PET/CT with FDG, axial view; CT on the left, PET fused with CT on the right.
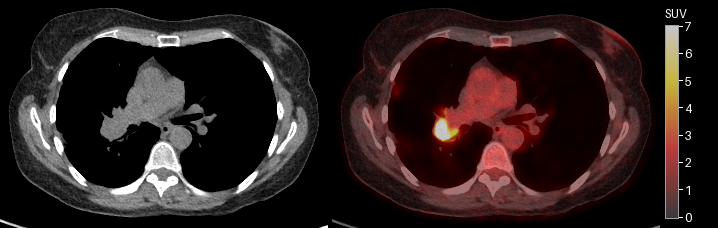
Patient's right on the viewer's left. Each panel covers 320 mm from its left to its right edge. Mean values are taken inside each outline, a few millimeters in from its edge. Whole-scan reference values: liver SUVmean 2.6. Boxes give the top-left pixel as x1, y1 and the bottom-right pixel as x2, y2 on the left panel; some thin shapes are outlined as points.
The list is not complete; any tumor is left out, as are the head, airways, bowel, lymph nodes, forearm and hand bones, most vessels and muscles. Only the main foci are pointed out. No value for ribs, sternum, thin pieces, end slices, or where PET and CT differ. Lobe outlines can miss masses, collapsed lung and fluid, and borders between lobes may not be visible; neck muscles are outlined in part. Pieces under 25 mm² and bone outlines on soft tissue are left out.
Thoracic level.
Lower lobe of the left lung x1=180 y1=130 x2=269 y2=190: mean SUV 0.4, well below the liver. Lower lobe of the right lung, x1=63 y1=124 x2=158 y2=186, mean SUV 0.6, well below the liver. Middle lobe of the right lung: x1=70 y1=96 x2=106 y2=126. Upper lobe of the left lung x1=154 y1=39 x2=276 y2=144: mean SUV 0.3, well below the liver. Upper lobe of the right lung x1=57 y1=37 x2=156 y2=133: mean SUV 0.3, well below the liver. The aorta is at x1=136 y1=67 x2=163 y2=96 and x1=170 y1=125 x2=192 y2=149, mean SUV 1.9, below the liver. Pulmonary artery, x1=123 y1=78 x2=184 y2=123 and x1=198 y1=124 x2=207 y2=135, mean SUV 2.1, below the liver. Left paraspinal muscles x1=165 y1=187 x2=194 y2=204: mean SUV 1.0. Right paraspinal muscles, x1=132 y1=185 x2=156 y2=202, mean SUV 0.9. Left scapula at x1=277 y1=122 x2=295 y2=152. The right scapula is at x1=31 y1=109 x2=49 y2=147. Sternum: x1=157 y1=36 x2=179 y2=46. Vertebra, x1=148 y1=143 x2=177 y2=170 and x1=147 y1=178 x2=177 y2=193, mean SUV 2.3. Right ribs at x1=94 y1=31 x2=115 y2=39 and x1=58 y1=65 x2=66 y2=80 and x1=50 y1=107 x2=55 y2=123 and x1=55 y1=139 x2=62 y2=155 and x1=113 y1=167 x2=148 y2=193 and x1=71 y1=169 x2=86 y2=185. Left ribs at x1=223 y1=33 x2=231 y2=37 and x1=264 y1=64 x2=273 y2=80 and x1=277 y1=104 x2=282 y2=119 and x1=267 y1=138 x2=276 y2=156 and x1=234 y1=174 x2=254 y2=193 and x1=187 y1=184 x2=203 y2=194.
There is a focus of increased uptake in the chest, right of the midline, next to the lower lobe of the right lung and the middle lobe of the right lung (peak above the display maximum of SUV 7), at x1=102 y1=117 x2=126 y2=141.